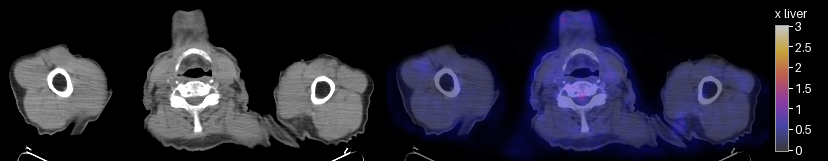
PET/CT with FDG, axial slice; left: CT; right: fused PET/CT.
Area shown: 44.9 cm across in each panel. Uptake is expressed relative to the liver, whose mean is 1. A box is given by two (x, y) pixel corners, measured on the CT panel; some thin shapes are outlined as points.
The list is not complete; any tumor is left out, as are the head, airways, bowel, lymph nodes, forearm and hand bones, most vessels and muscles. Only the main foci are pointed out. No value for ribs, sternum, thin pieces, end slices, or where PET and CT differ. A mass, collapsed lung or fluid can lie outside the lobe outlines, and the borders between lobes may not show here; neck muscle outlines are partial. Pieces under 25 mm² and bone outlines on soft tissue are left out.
The slice passes through the lower neck.
| Structure | Location | Uptake |
|---|---|---|
| left deep back muscles (part) | (203, 113)-(217, 127) | - |
| right deep back muscles (part) | (170, 115)-(187, 130) | - |
| left humerus | (311, 76)-(334, 103) | mean uptake 0.3 times the liver's |
| right humerus | (47, 68)-(71, 97) | mean uptake 0.2 times the liver's |
| cervical vertebrae (parts of two levels) | (171, 81)-(217, 96) and (189, 94)-(218, 112) and (170, 95)-(184, 102) and outline (214, 99) (217, 100) (215, 104) (206, 105) (197, 112) (197, 119) (194, 119) (193, 114) (188, 109) (175, 107) (171, 104) (173, 102) (185, 102) (188, 107) (196, 113) (204, 103) and (194, 120)-(201, 131) | mean uptake 0.7 times the liver's |